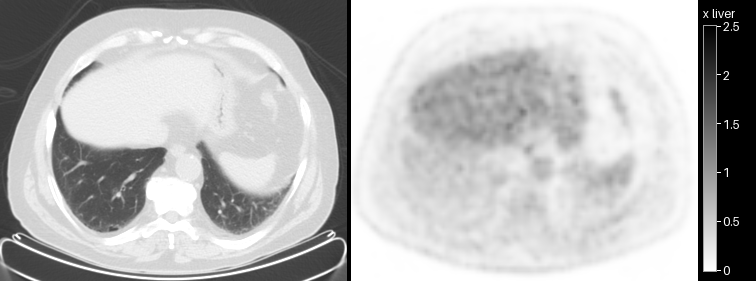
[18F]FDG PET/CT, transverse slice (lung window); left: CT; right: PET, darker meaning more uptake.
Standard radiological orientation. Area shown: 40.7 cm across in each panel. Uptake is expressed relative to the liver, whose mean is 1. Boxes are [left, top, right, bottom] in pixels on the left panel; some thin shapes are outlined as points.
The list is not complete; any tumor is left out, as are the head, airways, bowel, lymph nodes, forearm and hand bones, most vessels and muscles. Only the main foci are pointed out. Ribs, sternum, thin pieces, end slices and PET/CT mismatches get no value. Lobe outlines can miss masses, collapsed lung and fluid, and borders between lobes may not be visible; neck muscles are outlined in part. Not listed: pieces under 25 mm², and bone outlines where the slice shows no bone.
Lower chest and upper abdomen.
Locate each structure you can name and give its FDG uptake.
The liver is at [62, 55, 215, 144], here 0.9 times the whole liver's mean. Left lower lobe, [196, 141, 292, 235], mean uptake 0.3 times the liver's. The right lower lobe is at [52, 106, 166, 232], mean uptake 0.4 times the liver's. Right middle lobe: outline 93,62 98,63 98,66 85,73 63,94 71,79 80,70. Left upper lobe at [278, 76, 284, 84]. Spleen [220, 152, 275, 187]: mean uptake 0.6 times the liver's. The stomach is at [207, 64, 235, 141], mean uptake 0.7 times the liver's. Aorta [175, 154, 201, 180]: mean uptake 0.6 times the liver's. The inferior vena cava is at [134, 122, 167, 145], mean uptake 0.9 times the liver's. Left deep back muscles, [175, 234, 214, 257], mean uptake 0.3 times the liver's. Right deep back muscles [126, 232, 166, 254]: mean uptake 0.3 times the liver's. The vertebrae (parts of two levels) are at [150, 182, 192, 215] and [143, 218, 198, 239] and [169, 234, 173, 247], mean uptake 0.5 times the liver's. The right ribs are at [73, 59, 85, 72] and [47, 112, 54, 147] and outline 48,177 52,178 61,198 62,205 75,225 67,218 57,204 and [106, 229, 140, 244]. Left ribs at [275, 65, 279, 70] and [301, 100, 309, 125] and [288, 161, 305, 200] and [213, 233, 262, 248].